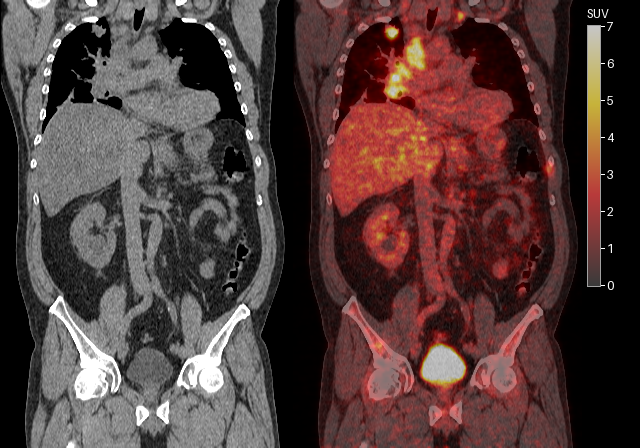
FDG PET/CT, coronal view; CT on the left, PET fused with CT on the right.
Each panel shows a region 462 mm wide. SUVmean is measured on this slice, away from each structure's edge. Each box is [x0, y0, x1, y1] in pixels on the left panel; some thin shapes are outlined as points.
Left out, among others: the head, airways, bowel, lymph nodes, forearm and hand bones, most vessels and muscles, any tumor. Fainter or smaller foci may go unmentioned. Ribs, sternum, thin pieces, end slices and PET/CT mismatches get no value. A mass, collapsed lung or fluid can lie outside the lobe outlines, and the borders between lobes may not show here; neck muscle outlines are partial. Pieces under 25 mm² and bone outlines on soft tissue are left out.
The plane lies in the middle of the trunk.
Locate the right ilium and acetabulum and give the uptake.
Outline 58,296 62,296 65,310 76,324 76,327 95,345 98,351 111,356 114,360 121,381 120,387 116,391 110,391 112,382 107,376 103,376 97,370 86,370 85,372 82,370 80,352 77,350 76,343 68,328 53,312 49,312 49,307; SUVmean 1.5.
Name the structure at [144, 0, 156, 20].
Left thyroid lobe, SUVmean 1.3, below the liver.
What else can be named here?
Left gluteus medius: [239, 324, 255, 366]; SUVmean 0.8
Left atrium: [129, 90, 172, 121]; SUVmean 2.1, below the liver
Left gluteus minimus: [226, 324, 243, 374]; SUVmean 0.9
Liver: [35, 103, 129, 216] and [132, 141, 149, 162]; SUVmean 2.7
Urinary bladder: [127, 356, 172, 383]; peak above SUV 7, the top of the scale
Left ilium, acetabulum and superior pubic ramus: outline 240,304 247,307 248,314 245,318 238,320 231,328 220,352 217,365 204,366 203,370 198,373 193,387 188,387 187,389 186,387 178,387 176,382 185,362 188,358 203,354 207,350 213,337 225,324 232,320 235,309; SUVmean 1.5
Right clavicle: [86, 0, 95, 6]
Left ribs: [181, 19, 195, 21] and [205, 22, 213, 29] and [218, 39, 225, 46] and [224, 51, 229, 57] and [229, 66, 234, 72] and [235, 82, 239, 91] and [241, 105, 246, 113] and [247, 131, 251, 140] and [255, 156, 260, 166] and [257, 195, 261, 203]
Pancreas: [190, 169, 215, 183]; SUVmean 1.2, below the liver
Right iliopsoas: [70, 287, 123, 355] and [77, 407, 88, 421]; SUVmean 0.9
Left common iliac vein: [145, 281, 150, 290]
Left external iliac artery: [169, 345, 178, 351]
Right ribs: [82, 17, 97, 21] and [65, 24, 74, 31] and [53, 39, 60, 48] and [47, 54, 52, 61] and [44, 69, 48, 76] and [42, 84, 48, 93] and [40, 109, 45, 119] and [34, 135, 40, 143] and [31, 159, 34, 168] and [34, 193, 37, 203]
Right humerus: [27, 0, 49, 8]; SUVmean 0.6
Right thyroid lobe: [123, 0, 133, 20]; SUVmean 1.2, below the liver
Left femur: [199, 367, 222, 393]; SUVmean 0.8
Right kidney: [70, 202, 115, 265]; SUVmean 2.2, below the liver
Left lower lobe: [216, 99, 243, 125]; SUVmean 0.4, well below the liver
Right common iliac vein: [134, 281, 144, 293]
Left external iliac vein: [176, 347, 184, 359]; SUVmean 1.1, below the liver
Portal and splenic vein: [181, 180, 186, 183]
Aorta: [145, 214, 161, 271] and [134, 41, 156, 57]; SUVmean 1.9, below the liver
Right external iliac vein: [117, 339, 128, 359]; SUVmean 1.6, below the liver
Right iliac artery: outline 145,291 150,292 152,296 149,305 131,319 117,346 124,315 131,307 140,303; SUVmean 1.8, below the liver
Right middle lobe: [77, 81, 89, 89]
Stomach: [183, 129, 213, 162] and [159, 144, 176, 168]; SUVmean 1.9, below the liver
Left upper lobe: [159, 19, 236, 100]; SUVmean 0.6, well below the liver
Left iliopsoas: [182, 298, 236, 353] and [216, 382, 234, 417]; SUVmean 0.9
Left pubic bone: [155, 399, 168, 423]; SUVmean 1.8
Right gluteus medius: [41, 317, 59, 385]; SUVmean 0.8
Myocardium: outline 185,88 211,92 217,97 219,108 217,113 203,125 193,126 192,128 173,128 168,125 169,122 192,122 203,116 209,108 206,99 201,96 174,98 176,92; SUVmean 1.8, below the liver
Right lower lobe: outline 52,73 58,73 62,77 74,77 76,85 87,90 91,98 90,100 74,100 76,93 75,83 67,90 67,95 63,100 54,105 53,108 55,110 42,130 49,100 and [105, 97, 120, 108]; SUVmean 0.8, well below the liver
Pulmonary artery: [112, 56, 168, 89]; SUVmean 1.8, below the liver
Right upper lobe: [52, 19, 109, 76]; SUVmean 0.8, well below the liver
Right gluteus minimus: [56, 321, 75, 372]; SUVmean 0.9
Right pubic bone: [136, 405, 148, 425]; SUVmean 1.4
Inferior vena cava: [120, 118, 146, 280]; SUVmean 1.9, below the liver
Left iliac artery: outline 152,272 158,277 163,297 175,309 175,321 171,318 166,300 157,295 152,288; SUVmean 1.4, below the liver
Left clavicle: [176, 0, 185, 5]
Right femur: [74, 367, 107, 400] and [66, 441, 74, 447]; SUVmean 0.8
Left ventricle: [169, 97, 208, 121]; SUVmean 1.8, below the liver
Increased uptake in or close to the urinary bladder lies at [128, 343, 172, 385]; peak above SUV 7, the top of the scale. On PET there is increased uptake at [84, 234, 87, 237] and [90, 216, 92, 218], in or next to the right kidney (highest among them: peak SUV 4.4 in this picture).
There is a focus of increased uptake in the chest, right of the midline, next to the pulmonary artery (peak above SUV 7, the top of the scale), at [91, 62, 118, 96]. There is a focus of increased uptake in the chest, right of the midline (peak SUV 6.7 in this picture), at [113, 37, 132, 68]. A focus of increased uptake lies in the right lung field, in or next to the right upper lobe, at [93, 26, 104, 38]; peak SUV 6.6 in this picture. There is a focus of increased uptake in the lower neck or upper chest, left of the midline (peak SUV 4.8 in this picture), at [165, 13, 169, 20].